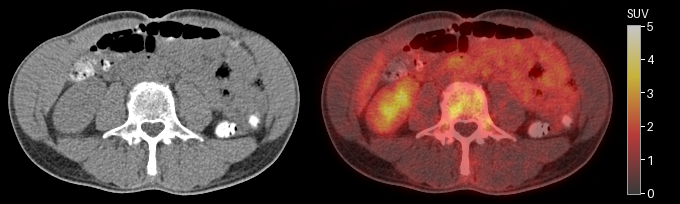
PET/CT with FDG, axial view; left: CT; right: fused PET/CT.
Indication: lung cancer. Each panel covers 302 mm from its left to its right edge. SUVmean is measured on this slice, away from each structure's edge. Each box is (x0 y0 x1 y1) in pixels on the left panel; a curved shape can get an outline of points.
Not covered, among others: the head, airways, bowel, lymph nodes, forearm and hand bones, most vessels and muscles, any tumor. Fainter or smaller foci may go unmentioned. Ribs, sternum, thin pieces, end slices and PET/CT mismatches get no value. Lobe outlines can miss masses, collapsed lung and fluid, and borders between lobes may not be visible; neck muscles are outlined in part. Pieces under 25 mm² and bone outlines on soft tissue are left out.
Abdominal level.
Right kidney, (54 89 93 130), SUVmean about 2.7. Liver outline 83,43 87,43 87,47 70,63 64,84 48,107 40,92 42,80 63,51: SUVmean about 1.8. Inferior vena cava: (127 71 141 82). Left deep back muscles, (159 142 224 187), SUVmean about 0.8. Right deep back muscles (85 142 147 185): SUVmean about 0.7. The left psoas is at (177 85 209 128), SUVmean about 1.1. The right psoas is at (96 85 126 127), SUVmean about 1.2. The vertebrae (parts of two levels) are at outline 141,84 167,87 173,98 177,121 199,138 184,140 177,135 160,138 154,147 156,173 148,172 149,145 142,137 138,135 130,140 119,135 103,137 126,123 131,95 and (164 138 170 143), SUVmean about 2.5.